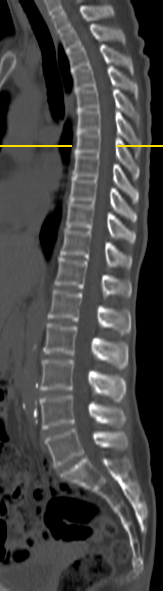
The yellow line on this side view shows where the following axial slice lies.
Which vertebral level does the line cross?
The slice is at T7.
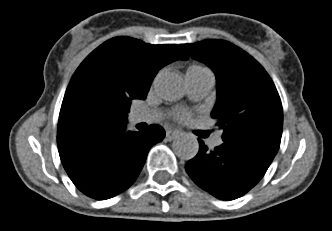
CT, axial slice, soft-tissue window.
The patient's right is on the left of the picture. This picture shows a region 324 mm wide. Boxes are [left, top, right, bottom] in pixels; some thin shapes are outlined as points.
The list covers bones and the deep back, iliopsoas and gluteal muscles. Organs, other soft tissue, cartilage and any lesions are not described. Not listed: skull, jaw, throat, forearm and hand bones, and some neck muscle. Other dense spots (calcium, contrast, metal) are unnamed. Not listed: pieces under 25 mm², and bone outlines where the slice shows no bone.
Structures:
Part of T6: [162, 201, 167, 211]
T7 vertebra: outline 156,146 167,147 172,152 176,169 172,174 167,169 157,169 152,175 153,182 163,186 168,181 176,181 192,193 171,190 160,194 148,190 138,197 131,197 134,187 150,176 148,154
Left 4th rib: [274, 77, 287, 109]
Left 5th rib: [281, 132, 287, 153]
Left 6th rib: [262, 163, 275, 186]
Left 7th rib: [208, 197, 250, 208]
Right 4th rib: [53, 89, 64, 123]
Right 5th rib: [53, 146, 59, 168]
Right 6th rib: [63, 177, 76, 196]
Right 7th rib: [93, 197, 119, 206]
Sternum: [154, 33, 190, 43]
Left scapula: [272, 140, 305, 183]
Right scapula: [29, 136, 56, 181]
Left deep back muscles: [170, 194, 203, 211]
Right deep back muscles: [127, 194, 159, 210]